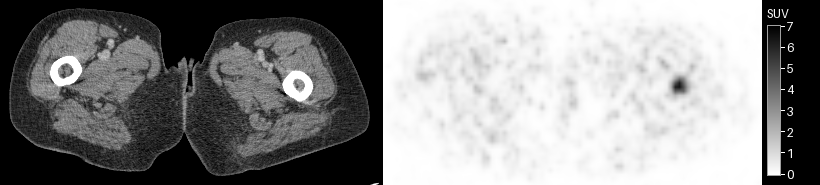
FDG PET/CT, axial view; left: CT; right: PET, darker meaning more uptake.
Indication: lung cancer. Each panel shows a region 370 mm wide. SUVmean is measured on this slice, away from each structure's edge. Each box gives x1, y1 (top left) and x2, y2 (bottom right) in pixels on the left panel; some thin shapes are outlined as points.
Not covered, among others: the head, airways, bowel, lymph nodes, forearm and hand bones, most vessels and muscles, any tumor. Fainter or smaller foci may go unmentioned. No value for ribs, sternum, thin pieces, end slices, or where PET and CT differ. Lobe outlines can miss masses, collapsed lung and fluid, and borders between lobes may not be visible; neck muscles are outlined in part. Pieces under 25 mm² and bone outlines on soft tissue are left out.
Level of the upper thighs, below the pelvic bones.
| Structure | Location | Uptake |
|---|---|---|
| left gluteus maximus | x1=243 y1=112 x2=325 y2=153 | SUVmean about 0.5 |
| right gluteus maximus | x1=54 y1=101 x2=127 y2=146 | SUVmean about 0.6 |
| left femur | x1=283 y1=70 x2=312 y2=100 | - |
| right femur | x1=50 y1=55 x2=81 y2=85 | SUVmean about 0.7 |
Focal uptake in the left femur, at x1=291 y1=81 x2=300 y2=89: peak SUV 6.4 in this picture.